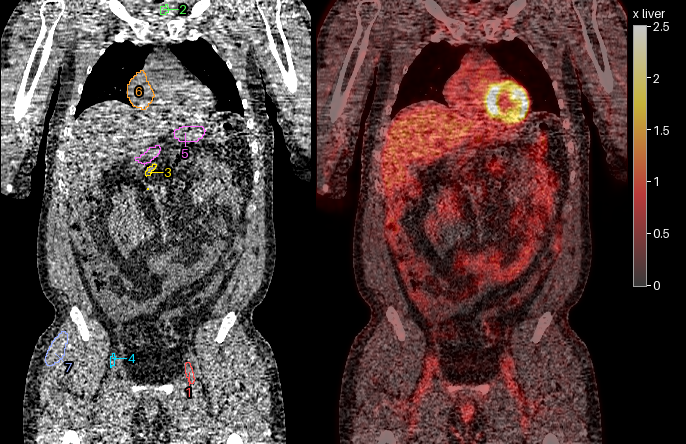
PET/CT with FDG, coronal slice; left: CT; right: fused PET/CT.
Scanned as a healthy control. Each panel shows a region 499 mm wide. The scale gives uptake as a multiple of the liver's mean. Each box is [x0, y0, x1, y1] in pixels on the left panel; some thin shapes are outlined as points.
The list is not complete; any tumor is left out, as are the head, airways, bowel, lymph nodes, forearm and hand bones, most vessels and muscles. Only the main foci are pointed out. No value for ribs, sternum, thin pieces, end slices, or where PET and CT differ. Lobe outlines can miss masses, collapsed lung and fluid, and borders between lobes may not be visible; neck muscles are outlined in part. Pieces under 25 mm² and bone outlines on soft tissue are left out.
The plane lies in the front part of the trunk.
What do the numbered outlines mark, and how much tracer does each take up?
1: left external iliac or femoral vein, about 0.7 x liver
2: left lobe of the thyroid
3: pancreas
4: right external iliac or femoral artery
5: stomach with its contents, about 0.7 x liver
6: right atrium, about 0.8 x liver
7: right gluteus medius, about 0.2 x liver
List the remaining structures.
Liver: [63, 103, 176, 209]; mean uptake on this slice 1.0 times the whole liver's mean
Middle lobe of the right lung: [75, 76, 132, 118]; about 0.2 x liver
Upper lobe of the left lung: [170, 40, 242, 115]; about 0.2 x liver
Upper lobe of the right lung: [89, 42, 151, 77]; about 0.1 x liver
Right lobe of the thyroid: [151, 6, 159, 17]
Heart muscle: outline 180,79 196,79 203,82 210,89 213,97 213,106 209,115 201,121 186,121 185,119 175,118 169,110 165,95 170,95 173,98 175,106 185,116 196,117 204,112 207,103 204,89 198,84 186,84 176,90 173,84; about 1.9 x liver
Left ventricle: [166, 85, 206, 116]; about 1.5 x liver
Right ventricle: [146, 94, 174, 121]; about 0.8 x liver
Aorta: [144, 56, 167, 91]; about 0.8 x liver
Left external iliac or femoral artery: [186, 350, 196, 365]
Right external iliac or femoral vein: [110, 363, 118, 383]
Pulmonary trunk: [164, 57, 182, 80]; about 0.8 x liver
Left gluteus medius: [230, 336, 254, 361]; about 0.2 x liver
Left gluteus minimus: [224, 330, 236, 355]; about 0.2 x liver
Right gluteus minimus: [69, 325, 81, 354]; about 0.2 x liver
Left iliopsoas muscle: [195, 317, 223, 398]; about 0.2 x liver
Right iliopsoas muscle: [80, 319, 107, 395]; about 0.2 x liver
Left iliac bone: [216, 311, 236, 343]; about 0.3 x liver
Left pubic bone near the pubic tubercle: [155, 384, 171, 393]
Right iliac bone: [69, 306, 88, 340]; about 0.4 x liver
Right pubic bone near the pubic tubercle: [131, 384, 146, 392]
Left clavicle: [167, 19, 184, 39] and [190, 0, 209, 17]; about 0.3 x liver
Right clavicle: outline 110,0 117,0 132,18 148,23 148,30 143,39 138,39 128,23 119,18 110,9; about 0.3 x liver
Left femur: [226, 432, 242, 443]; about 0.2 x liver
Right femur: [62, 429, 79, 443]; about 0.1 x liver
Left humerus: outline 255,0 279,1 279,24 288,45 296,81 294,93 291,93 285,84 278,64 272,55 266,26; about 0.2 x liver
Right humerus: outline 44,0 62,0 64,8 54,26 48,56 34,86 31,99 25,112 15,124 13,119 15,101 32,48 41,30 40,9 and [7, 185, 10, 191]; about 0.2 x liver
Right ribs: [115, 32, 125, 41] and [99, 48, 104, 53] and [87, 66, 91, 72] and [77, 85, 81, 93] and [69, 106, 74, 113] and [63, 127, 68, 134] and [59, 151, 62, 160] and [59, 179, 64, 189]
Left ribs: [188, 29, 201, 39] and [212, 44, 217, 50] and [226, 60, 231, 68] and [236, 81, 240, 88] and [242, 98, 246, 107] and [247, 119, 252, 126] and [252, 142, 257, 151] and [254, 170, 258, 181]